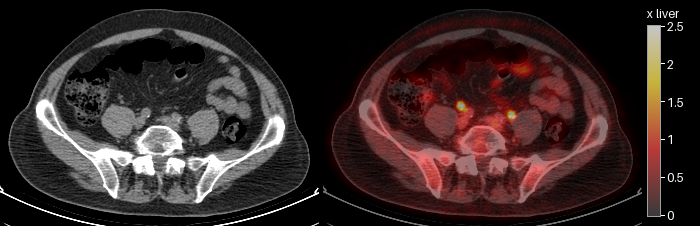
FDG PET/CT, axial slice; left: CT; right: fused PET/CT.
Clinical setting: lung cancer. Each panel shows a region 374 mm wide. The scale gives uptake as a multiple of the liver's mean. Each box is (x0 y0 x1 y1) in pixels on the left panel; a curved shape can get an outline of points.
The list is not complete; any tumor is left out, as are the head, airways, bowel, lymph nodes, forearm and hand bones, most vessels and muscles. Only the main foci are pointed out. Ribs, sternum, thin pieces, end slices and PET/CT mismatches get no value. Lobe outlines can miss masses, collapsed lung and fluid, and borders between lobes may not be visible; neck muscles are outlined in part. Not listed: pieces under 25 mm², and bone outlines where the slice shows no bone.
Pelvis.
Outlined structures:
Left iliac artery: (172 113 182 122)
Right iliac artery: (141 108 150 117)
Left iliac vein: (160 116 179 129)
Right iliac vein: (134 117 144 128)
Left deep back muscles: (165 179 193 203); mean uptake 0.4 times the liver's
Right deep back muscles: (121 174 154 201); mean uptake 0.4 times the liver's
Right gluteus maximus: (70 174 100 191)
Left gluteus medius: outline 270,147 274,147 274,152 261,166 227,185 217,184 227,171; mean uptake 0.3 times the liver's
Right gluteus medius: outline 40,126 63,140 87,160 96,169 99,179 93,180 57,157 42,140; mean uptake 0.4 times the liver's
Left psoas: (187 110 217 141); mean uptake 0.3 times the liver's
Left iliacus: (219 149 241 159)
Right psoas: (103 106 133 135); mean uptake 0.4 times the liver's
Right iliacus: (68 130 100 148)
Left ilium: outline 275,115 281,118 284,126 279,142 228,168 217,178 210,191 197,202 197,185 210,158 231,161 244,156 262,139 270,118; mean uptake 0.6 times the liver's
Right ilium: outline 42,100 51,103 61,128 84,149 91,152 106,150 118,180 115,197 104,186 95,165 69,141 46,127 38,117 36,107; mean uptake 0.7 times the liver's
Sacrum: (107 150 150 165) and (188 157 207 169) and (168 158 184 168)
Vertebra: (138 126 181 153) and (139 164 153 173) and (167 164 174 173); mean uptake 0.6 times the liver's
There is also increased uptake at (135 103 140 108) and (186 112 191 117) (highest among them: peak above 2.5 times the liver's mean, the top of the scale), outside the named organs.